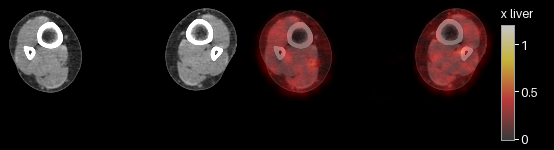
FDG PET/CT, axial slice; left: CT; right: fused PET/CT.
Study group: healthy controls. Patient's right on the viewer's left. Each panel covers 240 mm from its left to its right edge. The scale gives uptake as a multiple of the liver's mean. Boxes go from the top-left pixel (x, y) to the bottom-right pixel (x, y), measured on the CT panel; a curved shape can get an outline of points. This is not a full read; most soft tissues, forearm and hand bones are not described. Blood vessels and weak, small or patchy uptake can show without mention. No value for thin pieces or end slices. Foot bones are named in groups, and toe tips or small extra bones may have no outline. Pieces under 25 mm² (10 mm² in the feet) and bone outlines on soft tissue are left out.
Lower legs.
[{"structure": "left fibula", "location": "(210, 46) to (222, 60)"}, {"structure": "right fibula", "location": "(24, 46) to (35, 59)"}, {"structure": "left tibia", "location": "(186, 18) to (212, 45)", "uptake": "mean uptake 0.1 times the liver's"}, {"structure": "right tibia", "location": "(37, 22) to (62, 48)", "uptake": "mean uptake 0.1 times the liver's"}]